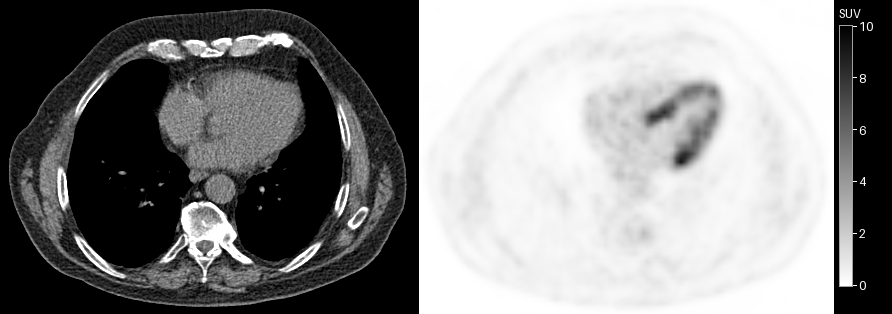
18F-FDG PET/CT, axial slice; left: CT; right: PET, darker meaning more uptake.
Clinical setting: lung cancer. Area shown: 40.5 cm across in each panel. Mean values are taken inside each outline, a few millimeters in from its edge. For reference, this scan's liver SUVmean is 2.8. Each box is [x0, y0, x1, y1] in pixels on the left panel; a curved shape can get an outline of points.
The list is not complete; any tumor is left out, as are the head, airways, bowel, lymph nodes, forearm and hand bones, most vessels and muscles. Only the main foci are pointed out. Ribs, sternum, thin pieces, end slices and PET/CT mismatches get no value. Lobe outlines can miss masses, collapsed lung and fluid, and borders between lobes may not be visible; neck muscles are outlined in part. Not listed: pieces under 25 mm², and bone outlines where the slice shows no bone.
Chest.
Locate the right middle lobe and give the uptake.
At [75, 61, 166, 137]; SUVmean 0.2, well below the liver.
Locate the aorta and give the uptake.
At [204, 174, 235, 203]; SUVmean 1.6, below the liver.
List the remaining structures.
Myocardium: outline 272,81 289,82 299,88 303,99 302,120 288,146 271,161 260,163 256,156 268,150 289,126 293,113 292,96 286,90 272,90 248,112 221,114 253,88; SUVmean 4.8, above the liver
Left ribs: [338, 107, 349, 149] and [335, 184, 348, 217] and [220, 239, 251, 263] and [280, 244, 319, 272]
Left ventricle: [218, 90, 292, 155]; SUVmean 3.1, similar to the liver
Left atrium: [189, 134, 255, 169]; SUVmean 1.8, below the liver
Right deep back muscles: [152, 261, 199, 284]; SUVmean 0.7
Vertebrae (parts of two levels): [183, 202, 226, 254] and [190, 253, 217, 274]; SUVmean 1.0
Left deep back muscles: [210, 261, 255, 284]; SUVmean 0.7
Right lower lobe: [67, 111, 191, 266]; SUVmean 0.4, well below the liver
Left upper lobe: [298, 61, 337, 129]; SUVmean 0.2, well below the liver
Left lower lobe: [235, 125, 340, 260]; SUVmean 0.5, well below the liver
Right ribs: outline 104,73 105,80 86,102 82,112 75,117 76,107 84,97 84,94 and [58, 168, 68, 210] and [162, 235, 186, 261] and outline 76,238 82,239 99,258 125,277 116,277 96,266 84,254
Right ventricle: [192, 68, 272, 115]; SUVmean 1.6, below the liver
Right atrium: [158, 87, 206, 146]; SUVmean 1.6, below the liver
Sternum: [204, 42, 222, 56]
Left scapula: [348, 208, 366, 228]